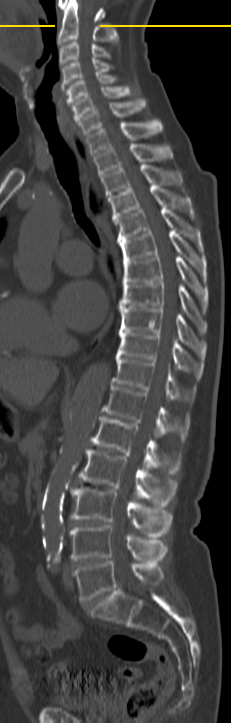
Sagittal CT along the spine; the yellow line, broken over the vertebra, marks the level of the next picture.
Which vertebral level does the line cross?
The line crosses the C2 vertebral body.
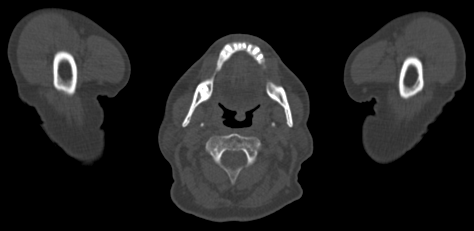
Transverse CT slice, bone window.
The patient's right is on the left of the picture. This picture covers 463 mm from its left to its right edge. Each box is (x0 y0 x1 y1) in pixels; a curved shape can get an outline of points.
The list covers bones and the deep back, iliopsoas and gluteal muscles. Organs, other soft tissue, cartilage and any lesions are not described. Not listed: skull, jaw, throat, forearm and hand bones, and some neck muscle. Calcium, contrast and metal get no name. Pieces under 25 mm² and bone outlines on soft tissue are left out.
| Structure | Location |
|---|---|
| C2 vertebra | (206 133 260 164) and (223 167 240 183) |
| left humerus | (399 54 423 98) |
| right humerus | (52 49 77 95) |